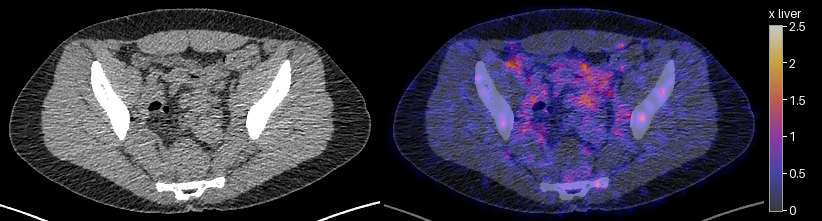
PET/CT with FDG, transverse slice; left: CT; right: fused PET/CT.
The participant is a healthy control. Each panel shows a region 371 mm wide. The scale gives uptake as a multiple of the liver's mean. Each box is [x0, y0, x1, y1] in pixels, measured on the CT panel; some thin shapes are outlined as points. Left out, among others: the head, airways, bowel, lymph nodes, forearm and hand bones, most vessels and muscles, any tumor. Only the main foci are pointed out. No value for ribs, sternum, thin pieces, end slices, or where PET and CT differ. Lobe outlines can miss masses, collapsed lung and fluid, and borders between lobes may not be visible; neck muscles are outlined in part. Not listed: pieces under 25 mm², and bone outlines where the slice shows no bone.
The slice passes through the pelvis.
Anatomy and uptake:
Left external iliac artery: [228, 84, 234, 96]
Right external iliac artery: [141, 82, 149, 95]
Left external iliac vein: [228, 94, 237, 110]
Left gluteus maximus: outline 321,122 327,122 331,127 331,136 321,149 272,173 243,192 228,192 225,185 236,171 264,151 294,139; about 0.2 x liver
Right gluteus maximus: outline 48,117 80,131 140,168 154,185 155,195 150,198 138,195 109,176 59,155 48,143 45,133; about 0.2 x liver
Left gluteus medius: [273, 54, 329, 136]; about 0.2 x liver
Right gluteus medius: outline 64,54 72,56 73,86 78,98 110,139 101,138 84,127 59,123 45,112 45,102; about 0.3 x liver
Left gluteus minimus: [279, 57, 304, 110]; about 0.3 x liver
Right gluteus minimus: outline 81,54 86,56 89,65 90,89 106,113 107,121 88,107 79,90 76,71; about 0.2 x liver
Left iliopsoas muscle: [236, 47, 285, 104]; about 0.3 x liver
Right iliopsoas muscle: [94, 45, 140, 103]; about 0.3 x liver
Left iliac bone: outline 287,59 289,87 267,117 257,138 251,138 247,127 248,111 272,86; about 0.6 x liver
Right iliac bone: [91, 60, 129, 138]; about 0.5 x liver
Sacrum: [156, 177, 224, 198]; about 0.6 x liver